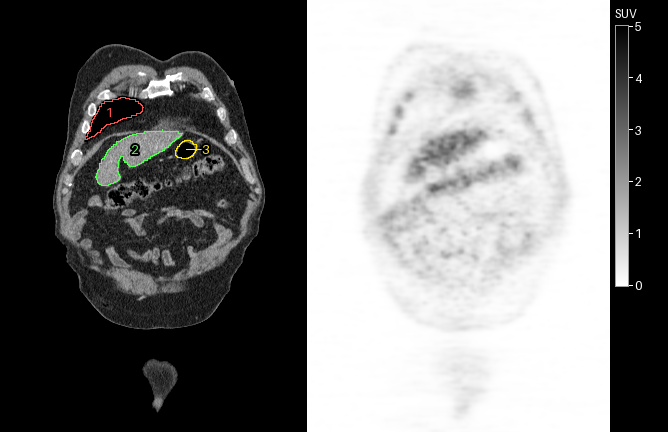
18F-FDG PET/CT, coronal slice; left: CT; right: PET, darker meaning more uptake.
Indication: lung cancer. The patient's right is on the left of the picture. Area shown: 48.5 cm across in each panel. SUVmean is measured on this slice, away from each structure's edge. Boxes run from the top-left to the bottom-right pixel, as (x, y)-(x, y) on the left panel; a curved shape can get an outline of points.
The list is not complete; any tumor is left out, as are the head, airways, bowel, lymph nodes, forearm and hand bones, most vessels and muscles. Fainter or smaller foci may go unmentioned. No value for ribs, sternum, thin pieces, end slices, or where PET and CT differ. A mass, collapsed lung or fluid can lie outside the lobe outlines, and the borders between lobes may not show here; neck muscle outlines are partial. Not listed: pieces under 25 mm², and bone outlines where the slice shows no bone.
The plane lies in the front part of the trunk.
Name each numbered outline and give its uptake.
1: middle lobe of the right lung, mean SUV 0.2
2: liver, mean SUV 2.2
3: stomach with its contents, mean SUV 0.1
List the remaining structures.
Sternum: (146, 75)-(170, 97)
Right ribs: (98, 89)-(110, 98) and (88, 103)-(95, 115) and (82, 121)-(88, 132) and (71, 149)-(81, 157)
Left ribs: (204, 88)-(214, 99) and (217, 108)-(223, 118) and (232, 129)-(235, 138)